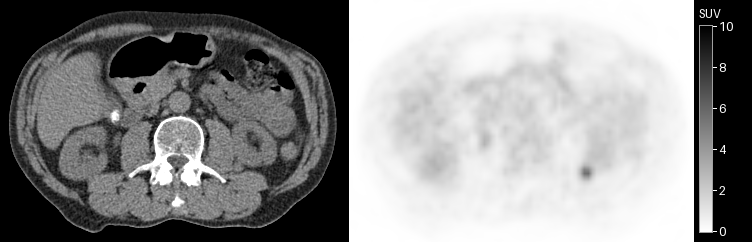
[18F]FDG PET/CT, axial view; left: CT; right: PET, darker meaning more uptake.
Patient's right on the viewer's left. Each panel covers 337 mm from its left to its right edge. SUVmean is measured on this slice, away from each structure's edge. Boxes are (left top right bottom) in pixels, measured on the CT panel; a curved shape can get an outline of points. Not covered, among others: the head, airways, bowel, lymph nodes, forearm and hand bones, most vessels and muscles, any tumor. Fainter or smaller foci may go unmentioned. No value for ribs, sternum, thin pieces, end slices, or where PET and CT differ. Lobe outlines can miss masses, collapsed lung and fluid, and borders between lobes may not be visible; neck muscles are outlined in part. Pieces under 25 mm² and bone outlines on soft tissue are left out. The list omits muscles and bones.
Abdominal level.
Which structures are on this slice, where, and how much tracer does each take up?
Structures:
- Left kidney: (234 122 276 166); SUVmean 1.8
- Right kidney: (58 127 107 178); SUVmean 1.8
- Liver: (37 53 107 147); SUVmean 1.6
- Pancreas: (146 73 171 97); SUVmean 1.6
- Stomach: (117 33 214 66); SUVmean 0.6
- Aorta: (168 92 190 112); SUVmean 1.7
- Inferior vena cava: (146 101 159 115)
Further areas of uptake in the abdomen or pelvis: (233 168 241 176); peak SUV 5.7 in this picture.